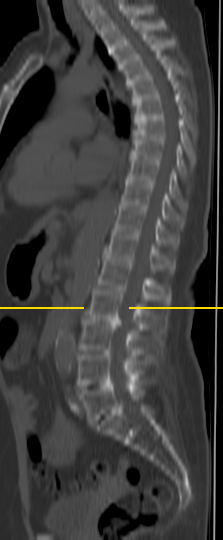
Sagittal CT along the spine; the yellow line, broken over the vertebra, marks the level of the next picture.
Level: L2.
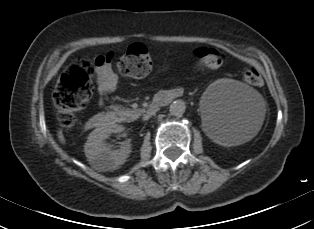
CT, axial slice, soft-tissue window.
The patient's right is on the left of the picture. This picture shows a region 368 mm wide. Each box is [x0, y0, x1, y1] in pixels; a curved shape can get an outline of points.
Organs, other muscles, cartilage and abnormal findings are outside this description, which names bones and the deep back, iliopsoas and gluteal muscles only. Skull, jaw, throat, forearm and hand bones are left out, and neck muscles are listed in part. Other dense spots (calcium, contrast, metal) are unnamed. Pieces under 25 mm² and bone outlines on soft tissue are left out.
Labeled structures:
- L2 vertebra: [145, 121, 198, 170]
- Left 11th rib: [277, 112, 281, 122]
- Left 12th rib: [236, 159, 250, 168]
- Right 10th rib: [40, 115, 45, 133]
- Right 11th rib: [74, 160, 83, 167]
- Right 12th rib: [117, 176, 128, 181]
- Left deep back muscles: [180, 164, 224, 193]
- Right deep back muscles: [118, 173, 169, 197]
- Left psoas: [193, 132, 200, 152]
- Right psoas: [141, 136, 150, 159]